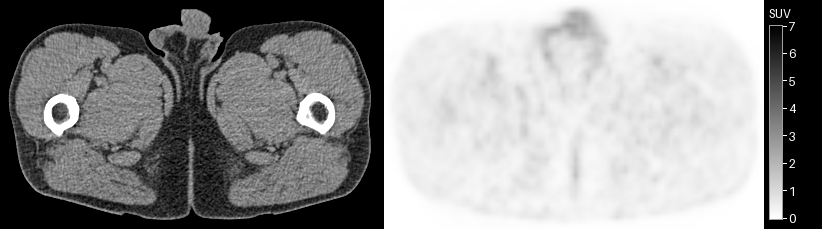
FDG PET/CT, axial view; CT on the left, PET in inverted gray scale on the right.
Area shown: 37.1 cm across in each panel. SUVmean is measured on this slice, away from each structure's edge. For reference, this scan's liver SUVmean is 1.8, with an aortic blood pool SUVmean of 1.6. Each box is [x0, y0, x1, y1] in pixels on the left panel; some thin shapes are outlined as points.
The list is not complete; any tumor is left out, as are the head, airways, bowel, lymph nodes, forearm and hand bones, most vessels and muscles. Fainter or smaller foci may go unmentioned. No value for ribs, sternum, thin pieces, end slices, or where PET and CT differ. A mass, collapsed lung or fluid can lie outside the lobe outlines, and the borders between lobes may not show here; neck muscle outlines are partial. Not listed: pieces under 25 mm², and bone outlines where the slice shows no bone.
Upper thighs.
Anatomy and uptake:
- Left gluteus maximus: [238, 141, 344, 201]; SUVmean 0.5
- Right gluteus maximus: [46, 144, 147, 200]; SUVmean 0.4
- Left femur: [296, 92, 334, 133]; SUVmean 0.8
- Right femur: [44, 94, 78, 135]; SUVmean 0.9